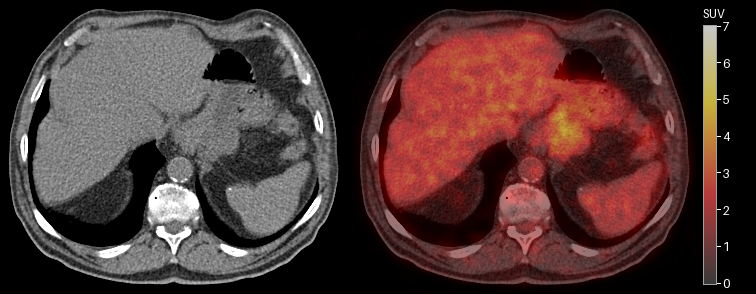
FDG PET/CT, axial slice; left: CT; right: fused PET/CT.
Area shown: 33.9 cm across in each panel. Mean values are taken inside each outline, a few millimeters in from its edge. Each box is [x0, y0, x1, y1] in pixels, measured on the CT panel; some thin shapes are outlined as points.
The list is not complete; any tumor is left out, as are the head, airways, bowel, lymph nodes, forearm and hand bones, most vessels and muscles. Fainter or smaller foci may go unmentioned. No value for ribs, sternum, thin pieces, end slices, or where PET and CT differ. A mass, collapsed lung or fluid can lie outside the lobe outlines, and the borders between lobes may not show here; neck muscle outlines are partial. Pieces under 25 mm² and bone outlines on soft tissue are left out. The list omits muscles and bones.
Lower chest and upper abdomen.
On this slice:
- Liver: [33, 26, 214, 202]; SUVmean 2.5
- Left lower lobe: outline 196,186 201,190 204,202 215,219 239,240 268,240 281,233 268,242 258,245 238,245 222,239 213,231 205,219
- Right lower lobe: outline 152,143 164,160 155,170 141,210 140,226 131,237 107,245 78,242 51,225 36,205 35,198 50,217 75,226 88,229 109,226 127,211 135,197 133,157 139,149 and outline 47,83 46,111 35,126 32,153 28,154 30,124; SUVmean 0.4
- Spleen: [225, 161, 309, 234]; SUVmean 2.0
- Stomach: [184, 50, 271, 159]; SUVmean 2.6; within 1 cm of its outline or inside it: peak SUV 4.8 in this picture
- Aorta: [167, 157, 192, 182]; SUVmean 1.8
- Inferior vena cava: [132, 126, 154, 142]; SUVmean 2.0